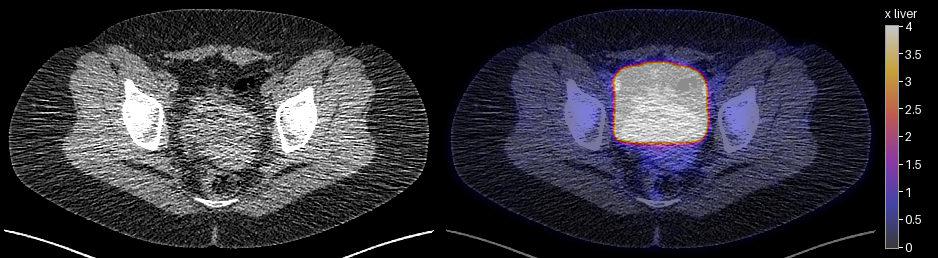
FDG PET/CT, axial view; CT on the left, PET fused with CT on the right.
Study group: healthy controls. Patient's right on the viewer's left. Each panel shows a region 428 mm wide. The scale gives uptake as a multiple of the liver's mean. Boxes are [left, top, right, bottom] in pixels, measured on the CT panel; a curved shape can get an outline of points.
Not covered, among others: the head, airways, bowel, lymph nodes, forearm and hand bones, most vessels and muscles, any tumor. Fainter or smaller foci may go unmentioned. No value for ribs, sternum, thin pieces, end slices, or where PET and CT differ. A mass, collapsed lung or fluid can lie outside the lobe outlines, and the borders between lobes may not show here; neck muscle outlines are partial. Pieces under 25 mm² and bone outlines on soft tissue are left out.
Pelvic level.
| Structure | Location | Uptake |
|---|---|---|
| urinary bladder | [232, 107, 240, 115] | - |
| left external iliac or femoral artery | [272, 72, 282, 80] | - |
| right external iliac or femoral artery | [157, 70, 166, 78] | - |
| left external iliac or femoral vein | [260, 78, 274, 95] | - |
| right external iliac or femoral vein | [164, 75, 177, 92] | - |
| left gluteus maximus | outline 361,132 370,139 371,154 359,168 327,185 304,192 276,211 255,214 241,208 247,198 267,184 333,158 | mean uptake 0.2 times the liver's |
| right gluteus maximus | outline 78,126 94,148 104,155 132,169 157,176 182,193 191,203 190,211 182,214 167,211 81,169 69,152 70,138 | mean uptake 0.2 times the liver's |
| left gluteus medius | [312, 75, 368, 157] | mean uptake 0.3 times the liver's |
| right gluteus medius | [70, 69, 111, 149] | mean uptake 0.3 times the liver's |
| left gluteus minimus | [314, 95, 333, 143] | mean uptake 0.3 times the liver's |
| right gluteus minimus | [103, 79, 129, 142] | mean uptake 0.3 times the liver's |
| left iliopsoas | [274, 56, 322, 100] | mean uptake 0.3 times the liver's |
| right iliopsoas | [121, 56, 166, 100] | mean uptake 0.3 times the liver's |
| left ilium and acetabulum | [277, 86, 316, 152] | mean uptake 0.6 times the liver's |
| right ilium and acetabulum | [123, 79, 163, 149] | mean uptake 0.6 times the liver's |
| coccyx or lowest sacrum | [195, 198, 237, 206] | - |
Increased uptake in or close to the urinary bladder lies at [170, 61, 267, 144]; peak above 4 times the liver's mean, the top of the scale. The bladder's uptake reaches beyond its CT outline.